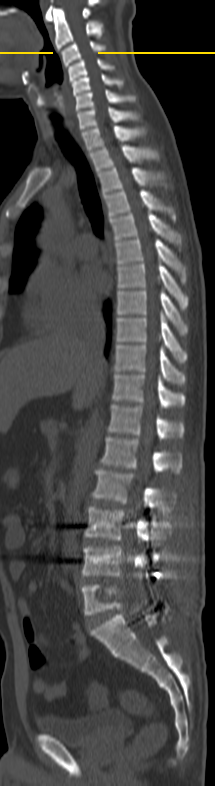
Sagittal CT along the spine; the yellow line, broken over the vertebra, marks the level of the next picture.
The slice is at C3.
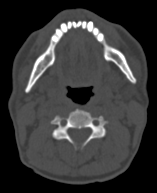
CT, axial slice, bone window.
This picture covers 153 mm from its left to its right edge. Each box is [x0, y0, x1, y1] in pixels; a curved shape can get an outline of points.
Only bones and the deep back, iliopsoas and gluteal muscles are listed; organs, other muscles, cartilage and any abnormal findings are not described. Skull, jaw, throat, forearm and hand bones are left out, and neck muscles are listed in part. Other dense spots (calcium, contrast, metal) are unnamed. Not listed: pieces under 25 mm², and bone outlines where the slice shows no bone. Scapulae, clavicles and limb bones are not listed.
Anatomy:
- C3: [50, 110, 106, 149]